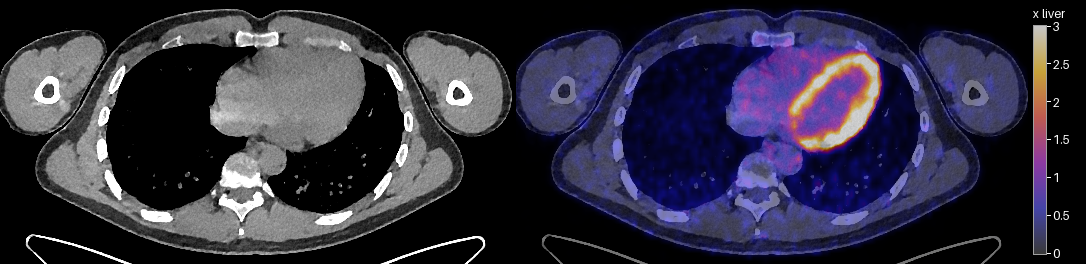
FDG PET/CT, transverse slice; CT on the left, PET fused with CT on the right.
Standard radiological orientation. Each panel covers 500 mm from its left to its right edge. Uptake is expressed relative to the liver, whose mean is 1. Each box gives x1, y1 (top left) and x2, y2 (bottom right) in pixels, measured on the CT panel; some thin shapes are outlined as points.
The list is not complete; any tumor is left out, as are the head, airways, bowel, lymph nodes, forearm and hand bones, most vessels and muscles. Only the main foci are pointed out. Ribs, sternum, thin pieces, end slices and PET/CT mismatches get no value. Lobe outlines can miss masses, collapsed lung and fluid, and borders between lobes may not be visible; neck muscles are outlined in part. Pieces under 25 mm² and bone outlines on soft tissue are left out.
The slice passes through the chest.
Structures:
Lower lobe of the left lung: x1=269 y1=127 x2=401 y2=213; about 0.3 x liver
Lower lobe of the right lung: x1=106 y1=88 x2=246 y2=210; about 0.3 x liver
Middle lobe of the right lung: x1=120 y1=44 x2=252 y2=104; about 0.2 x liver
Upper lobe of the left lung: x1=350 y1=59 x2=404 y2=130; about 0.2 x liver
Heart muscle: outline 332,54 351,54 359,60 364,71 364,94 347,127 337,136 322,143 301,142 298,135 317,135 333,128 354,99 357,87 354,66 348,60 338,59 328,63 313,78 283,117 278,116 277,106 283,95 304,72; above the display maximum of 3 x liver
Left atrium: x1=275 y1=121 x2=296 y2=139
Right atrium: x1=220 y1=77 x2=274 y2=127; about 0.9 x liver
Left ventricle: x1=283 y1=60 x2=356 y2=134; about 1.2 x liver
Right ventricle: x1=241 y1=48 x2=331 y2=107; about 0.9 x liver
Aorta: x1=259 y1=146 x2=286 y2=175; about 0.8 x liver
IVC: x1=215 y1=110 x2=252 y2=135; about 0.6 x liver
Left paraspinal muscles: x1=248 y1=208 x2=307 y2=237; about 0.3 x liver
Right paraspinal muscles: x1=183 y1=208 x2=236 y2=237; about 0.2 x liver
Left humerus: x1=447 y1=79 x2=472 y2=104; about 0.1 x liver
Right humerus: x1=34 y1=76 x2=59 y2=102; about 0.2 x liver
Sternum: x1=237 y1=32 x2=277 y2=46
Vertebrae (parts of two levels): x1=221 y1=174 x2=258 y2=187 and x1=252 y1=191 x2=260 y2=198 and outline 221,197 239,205 254,202 261,197 263,201 260,205 250,208 241,221 232,208 219,202
Right ribs: x1=163 y1=37 x2=180 y2=47 and x1=109 y1=66 x2=125 y2=93 and x1=98 y1=106 x2=108 y2=125 and x1=97 y1=138 x2=106 y2=160 and x1=104 y1=171 x2=120 y2=199 and x1=141 y1=209 x2=173 y2=221
Left ribs: x1=340 y1=41 x2=350 y2=50 and x1=386 y1=64 x2=402 y2=90 and x1=405 y1=111 x2=411 y2=130 and x1=397 y1=144 x2=407 y2=165 and x1=375 y1=172 x2=391 y2=199 and x1=262 y1=183 x2=271 y2=195 and x1=314 y1=211 x2=351 y2=224